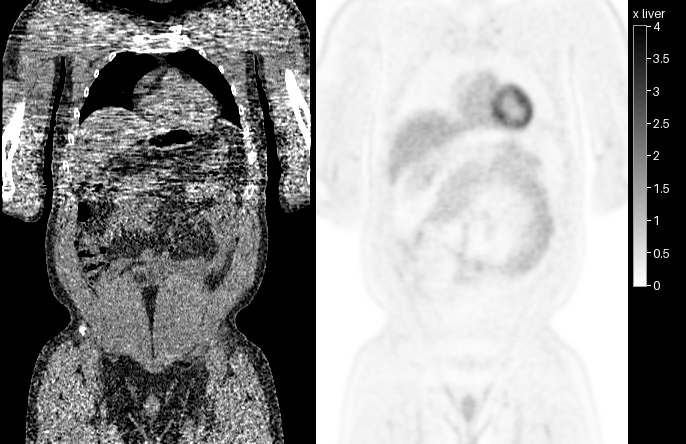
18F-FDG PET/CT, coronal reformat; CT on the left, PET in inverted gray scale on the right.
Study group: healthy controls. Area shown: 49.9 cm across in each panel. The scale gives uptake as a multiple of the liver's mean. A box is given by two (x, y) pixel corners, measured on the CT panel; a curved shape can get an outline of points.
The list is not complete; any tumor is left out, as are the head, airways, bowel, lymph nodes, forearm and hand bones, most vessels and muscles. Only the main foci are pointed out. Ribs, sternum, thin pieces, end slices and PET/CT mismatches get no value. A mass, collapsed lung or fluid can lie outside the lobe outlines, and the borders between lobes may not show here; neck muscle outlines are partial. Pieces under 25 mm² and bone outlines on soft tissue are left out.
The plane lies in the front part of the trunk.
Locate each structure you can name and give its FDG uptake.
The liver is at (68, 108)-(163, 189), mean uptake on this slice 0.9 times the whole liver's mean. Right middle lobe, (79, 79)-(137, 122), mean uptake 0.1 times the liver's. Left upper lobe, outline (187, 50) (193, 50) (198, 53) (221, 73) (230, 88) (237, 107) (239, 125) (222, 118) (222, 106) (210, 91) (204, 85) (198, 83) (191, 75) (179, 68) (175, 68) (166, 59) (171, 54) (181, 54), mean uptake 0.1 times the liver's. Right upper lobe (97, 53)-(157, 78): mean uptake 0.1 times the liver's. The stomach is at (142, 129)-(198, 151), mean uptake 0.2 times the liver's. The myocardium is at outline (192, 82) (204, 85) (213, 95) (215, 116) (209, 124) (194, 124) (192, 121) (185, 121) (176, 113) (174, 107) (176, 92) (182, 85) (191, 84), mean uptake 1.9 times the liver's. Right atrium: (136, 76)-(146, 90). Left ventricle (183, 88)-(210, 119): mean uptake 1.4 times the liver's. Right ventricle, (141, 70)-(185, 122), mean uptake 0.9 times the liver's. Left iliopsoas at (206, 341)-(212, 371). The right iliopsoas is at (91, 346)-(96, 367). Right ilium at (80, 327)-(85, 335). Left clavicle at (169, 25)-(181, 33). Left humerus, (285, 69)-(309, 146), mean uptake 0.2 times the liver's. The right humerus is at (2, 98)-(24, 200), mean uptake 0.2 times the liver's. The sternum is at (136, 32)-(178, 52). Right ribs at (108, 53)-(114, 59) and (94, 70)-(97, 77) and (84, 88)-(87, 96) and (74, 108)-(79, 118) and (68, 135)-(72, 144) and (63, 161)-(67, 170). The left ribs are at (185, 38)-(187, 43) and (199, 50)-(204, 56) and (218, 66)-(222, 72) and (232, 85)-(234, 94) and (238, 106)-(243, 113) and (243, 127)-(248, 137) and (249, 152)-(252, 163) and (249, 185)-(253, 195).